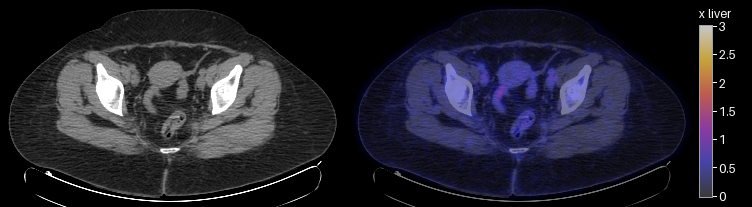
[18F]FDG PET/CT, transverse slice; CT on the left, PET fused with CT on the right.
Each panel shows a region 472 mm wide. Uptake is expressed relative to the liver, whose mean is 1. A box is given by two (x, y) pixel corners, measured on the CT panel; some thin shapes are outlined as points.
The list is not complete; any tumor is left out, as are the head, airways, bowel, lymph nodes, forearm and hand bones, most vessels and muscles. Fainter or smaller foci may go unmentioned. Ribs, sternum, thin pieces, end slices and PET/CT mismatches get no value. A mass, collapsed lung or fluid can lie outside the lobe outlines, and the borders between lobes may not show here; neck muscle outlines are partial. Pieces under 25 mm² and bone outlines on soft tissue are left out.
Pelvis.
Left external iliac artery: (199, 68)-(204, 74). Right external iliac artery: (129, 64)-(135, 70). The left external iliac vein is at (196, 75)-(204, 87). The right external iliac vein is at (130, 72)-(138, 85). Left gluteus maximus, (192, 114)-(273, 158), mean uptake 0.2 times the liver's. The right gluteus maximus is at (58, 109)-(143, 154), mean uptake 0.3 times the liver's. Left gluteus medius (239, 68)-(277, 118): mean uptake 0.2 times the liver's. Right gluteus medius (57, 68)-(84, 112): mean uptake 0.3 times the liver's. Left gluteus minimus outline (248, 68) (255, 69) (251, 89) (241, 105) (230, 112): mean uptake 0.2 times the liver's. The right gluteus minimus is at (81, 67)-(102, 109), mean uptake 0.3 times the liver's. The left iliopsoas is at (205, 54)-(247, 83), mean uptake 0.2 times the liver's. Right iliopsoas (90, 54)-(129, 81): mean uptake 0.3 times the liver's. Left ilium and acetabulum (211, 65)-(241, 113): mean uptake 0.5 times the liver's. Right ilium and acetabulum (96, 64)-(123, 115): mean uptake 0.5 times the liver's. The coccyx or lowest sacrum is at (161, 148)-(177, 153).